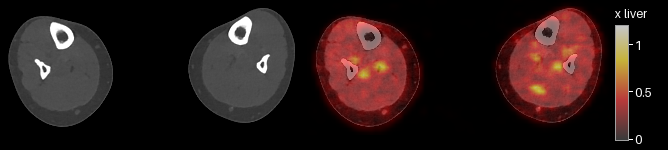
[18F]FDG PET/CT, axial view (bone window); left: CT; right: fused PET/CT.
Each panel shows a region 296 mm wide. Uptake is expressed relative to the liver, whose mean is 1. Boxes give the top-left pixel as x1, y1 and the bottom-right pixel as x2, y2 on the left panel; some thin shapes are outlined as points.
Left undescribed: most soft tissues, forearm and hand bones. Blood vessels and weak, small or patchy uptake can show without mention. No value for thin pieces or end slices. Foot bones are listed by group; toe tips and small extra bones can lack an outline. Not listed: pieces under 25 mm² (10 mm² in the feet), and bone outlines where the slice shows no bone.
The slice passes through the lower legs.
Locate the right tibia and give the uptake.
At x1=50 y1=21 x2=74 y2=51; about 0.1 x liver.
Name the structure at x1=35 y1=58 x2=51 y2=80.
Right fibula.
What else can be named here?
Left fibula: x1=256 y1=53 x2=269 y2=74
Left tibia: x1=228 y1=16 x2=252 y2=46; about 0.1 x liver